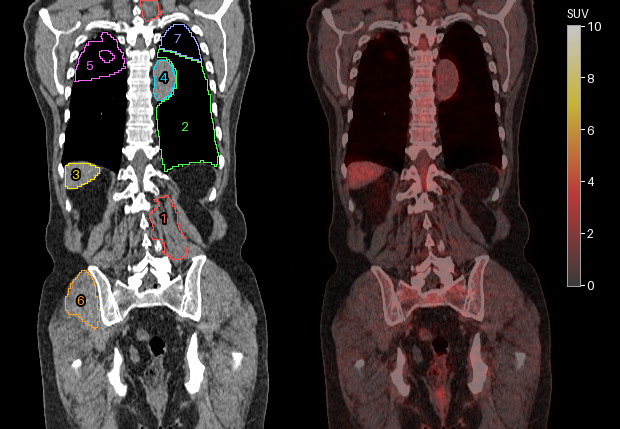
[18F]FDG PET/CT, coronal view; CT on the left, PET fused with CT on the right.
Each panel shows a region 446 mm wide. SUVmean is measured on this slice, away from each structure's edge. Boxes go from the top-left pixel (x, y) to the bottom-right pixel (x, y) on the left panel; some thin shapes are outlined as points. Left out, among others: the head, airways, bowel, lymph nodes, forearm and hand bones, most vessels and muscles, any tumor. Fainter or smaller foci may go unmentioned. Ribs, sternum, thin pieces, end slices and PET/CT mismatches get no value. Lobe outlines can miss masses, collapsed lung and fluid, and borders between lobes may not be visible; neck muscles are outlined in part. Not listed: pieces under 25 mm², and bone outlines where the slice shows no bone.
The plane lies in the back part of the trunk.
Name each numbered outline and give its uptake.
1: left deep back muscles, SUVmean 0.8
2: left lower lobe, SUVmean 0.4
3: liver, SUVmean 2.2
4: aorta, SUVmean 1.4
5: right upper lobe, SUVmean 0.4
6: right gluteus medius, SUVmean 0.7
7: left upper lobe, SUVmean 0.4
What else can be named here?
Right lower lobe: (62, 69) to (126, 169); SUVmean 0.5
Right deep back muscles: (107, 214) to (139, 269) and (112, 0) to (132, 23); SUVmean 0.8
Left gluteus maximus: (211, 311) to (254, 428); SUVmean 0.6
Right gluteus maximus: (61, 369) to (104, 428) and (51, 318) to (85, 364); SUVmean 0.6
Left gluteus medius: (202, 260) to (242, 329); SUVmean 0.8
Left ilium: (181, 255) to (205, 319); SUVmean 1.3
Left hip bone: (185, 333) to (204, 392); SUVmean 0.9
Right ilium: (88, 266) to (118, 325); SUVmean 1.2
Right hip bone: (108, 348) to (126, 394); SUVmean 0.8
Sacrum: (112, 275) to (184, 319); SUVmean 1.7
Left femur: (233, 352) to (241, 370)
Right femur: (72, 360) to (80, 370)
Left scapula: outline (223, 0) (233, 1) (230, 2) (220, 19) (225, 39) (225, 78) (222, 91) (220, 91) (220, 82) (223, 80) (225, 72) (222, 32) (215, 20) (209, 18) (203, 21) (198, 14) (194, 14) (194, 11) (197, 9) (201, 13) (208, 11) (210, 15) (213, 15) (222, 5); SUVmean 0.8
Right scapula: outline (42, 7) (44, 7) (45, 10) (47, 11) (47, 14) (48, 15) (48, 18) (49, 20) (51, 22) (53, 27) (54, 28) (56, 28) (57, 30) (58, 30) (59, 28) (68, 28) (69, 26) (71, 25) (72, 22) (74, 21) (78, 21) (80, 22) (80, 23) (78, 24) (77, 31) (76, 31) (75, 33) (63, 33) (62, 35) (62, 34) (60, 33) (58, 36) (58, 40) (56, 43) (56, 48) (54, 48) (53, 49) (53, 53) (55, 56) (55, 59) (56, 60) (56, 66) (55, 67) (55, 74) (56, 75) (56, 80) (58, 82) (59, 82) (59, 83) (61, 84) (62, 86) (62, 93) (59, 93) (56, 87) (56, 82) (54, 81) (54, 62) (53, 61) (53, 43) (55, 43) (56, 42) (56, 36) (54, 35) (53, 32) (51, 31) (50, 28) (49, 27) (47, 27) (47, 26) (45, 25) (44, 22) (42, 20) (39, 14) (40, 12) (40, 9) (41, 9); SUVmean 0.7
Vertebrae (parts of 18 levels): (133, 0) to (137, 1) and (133, 6) to (139, 14) and (132, 17) to (142, 25) and (117, 17) to (160, 36) and (127, 36) to (135, 44) and (143, 36) to (152, 46) and (132, 51) to (149, 66) and (129, 67) to (147, 81) and (129, 82) to (149, 95) and (129, 96) to (151, 110) and (128, 112) to (152, 126) and (127, 127) to (152, 143) and (126, 146) to (139, 160) and (141, 146) to (152, 158) and (143, 165) to (155, 190) and (126, 167) to (137, 192) and (150, 182) to (158, 196) and (114, 184) to (132, 199) and (131, 193) to (149, 211) and (125, 204) to (128, 213) and (140, 214) to (147, 228) and (142, 234) to (149, 248) and (155, 242) to (158, 248) and (133, 251) to (166, 271) and outline (166, 259) (170, 264) (170, 271) (166, 271) (163, 274) (163, 276) (158, 278) (157, 275) (152, 273) (150, 270) (154, 270) (155, 272) (160, 272) (161, 270) (163, 272) and (128, 266) to (130, 269) and (131, 268) to (146, 282); SUVmean 1.7
Right ribs: (87, 21) to (117, 31) and (76, 36) to (84, 46) and (118, 36) to (122, 44) and (70, 51) to (77, 61) and (126, 51) to (131, 57) and (67, 67) to (73, 78) and (65, 86) to (70, 98) and (65, 109) to (69, 121) and (59, 133) to (64, 147) and (122, 148) to (125, 153) and (59, 163) to (62, 175) and (118, 170) to (124, 179) and (66, 200) to (69, 209)
Left ribs: (162, 13) to (186, 25) and (192, 26) to (201, 35) and (154, 34) to (160, 42) and (200, 43) to (207, 53) and (150, 49) to (153, 57) and (206, 62) to (211, 72) and (210, 81) to (215, 93) and (212, 103) to (216, 115) and (216, 127) to (219, 140) and (152, 146) to (157, 154) and (219, 155) to (222, 168) and (157, 170) to (166, 179) and (210, 189) to (215, 199)